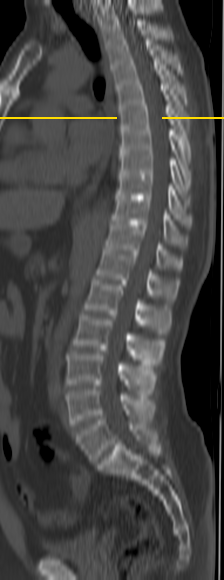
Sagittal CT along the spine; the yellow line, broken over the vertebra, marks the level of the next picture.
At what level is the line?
The slice is at T6.
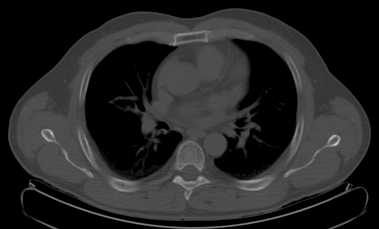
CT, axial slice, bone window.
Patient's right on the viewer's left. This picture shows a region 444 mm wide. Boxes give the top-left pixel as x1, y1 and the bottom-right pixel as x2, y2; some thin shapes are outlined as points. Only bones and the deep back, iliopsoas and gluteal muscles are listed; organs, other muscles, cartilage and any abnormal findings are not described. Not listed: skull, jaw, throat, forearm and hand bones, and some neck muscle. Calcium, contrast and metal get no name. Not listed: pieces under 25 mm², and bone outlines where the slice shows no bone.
| Structure | Location |
|---|---|
| part of T5 | x1=184 y1=190 x2=191 y2=198 |
| T6 vertebra | x1=176 y1=141 x2=203 y2=170 and x1=173 y1=177 x2=208 y2=189 |
| left 4th rib | x1=285 y1=54 x2=300 y2=89 |
| left 5th rib | x1=289 y1=121 x2=303 y2=160 |
| left 6th rib | x1=237 y1=177 x2=271 y2=190 |
| right 4th rib | x1=79 y1=67 x2=90 y2=102 |
| right 5th rib | outline 78,129 83,133 97,168 93,166 82,148 |
| right 6th rib | x1=111 y1=178 x2=137 y2=191 |
| sternum | x1=172 y1=30 x2=209 y2=44 |
| left scapula | outline 332,135 339,136 339,142 336,145 322,148 306,166 284,176 289,170 302,167 308,163 |
| right scapula | outline 43,129 51,130 68,158 77,166 88,170 92,176 68,161 61,148 57,147 55,142 47,141 42,136 41,131 |
| left deep back muscles | x1=193 y1=186 x2=229 y2=205 |
| right deep back muscles | x1=150 y1=185 x2=183 y2=206 |